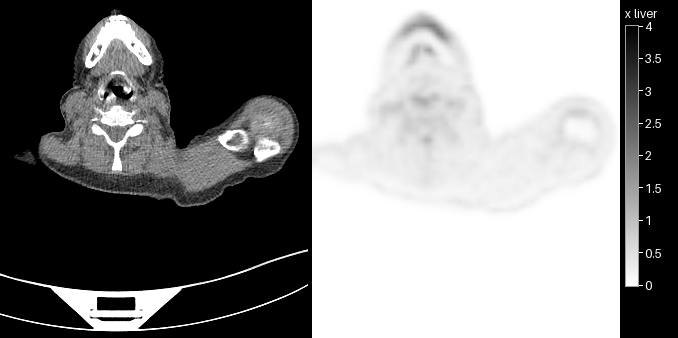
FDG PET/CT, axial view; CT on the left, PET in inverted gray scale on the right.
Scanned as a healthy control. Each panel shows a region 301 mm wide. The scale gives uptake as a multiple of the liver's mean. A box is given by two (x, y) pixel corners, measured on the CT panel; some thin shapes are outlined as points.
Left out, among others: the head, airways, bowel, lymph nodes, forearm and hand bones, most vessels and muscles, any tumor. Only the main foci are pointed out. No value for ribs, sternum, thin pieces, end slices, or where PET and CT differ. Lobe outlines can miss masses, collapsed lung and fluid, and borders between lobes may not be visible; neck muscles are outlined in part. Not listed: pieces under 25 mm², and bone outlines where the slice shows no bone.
Level of the lower cervical spine.
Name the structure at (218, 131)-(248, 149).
Left clavicle, mean uptake 0.3 times the liver's.
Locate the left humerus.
At (261, 119)-(273, 131).
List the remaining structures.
Right deep back muscles (part): (83, 143)-(108, 167); mean uptake 0.3 times the liver's
Left scapula: (255, 126)-(278, 161); mean uptake 0.4 times the liver's
Left deep back muscles (part): (124, 149)-(143, 170); mean uptake 0.3 times the liver's
Cervical vertebrae (parts of two levels): (97, 109)-(134, 125) and (129, 120)-(145, 136) and (126, 125)-(137, 134) and (92, 126)-(123, 170); mean uptake 0.7 times the liver's
There is a focus of increased uptake at the level of the lower neck, over 4 cm in front of the spine, near the midline (peak uptake 2.0 times the liver's mean), at (94, 20)-(134, 38).